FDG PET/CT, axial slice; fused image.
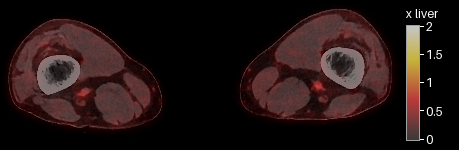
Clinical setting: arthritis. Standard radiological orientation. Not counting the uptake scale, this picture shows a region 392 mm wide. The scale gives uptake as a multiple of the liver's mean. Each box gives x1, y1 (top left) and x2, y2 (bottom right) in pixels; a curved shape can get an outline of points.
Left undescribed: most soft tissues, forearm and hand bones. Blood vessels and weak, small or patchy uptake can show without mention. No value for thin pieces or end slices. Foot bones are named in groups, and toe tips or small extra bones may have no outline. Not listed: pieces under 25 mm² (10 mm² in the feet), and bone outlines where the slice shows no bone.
Thigh level.
Left femur, x1=320 y1=47 x2=364 y2=87, about 0.1 x liver. Right femur, x1=36 y1=54 x2=80 y2=93, about 0.1 x liver.